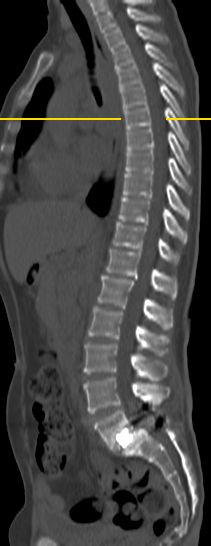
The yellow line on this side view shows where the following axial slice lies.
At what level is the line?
The slice is at T6.
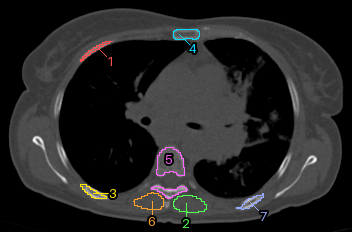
CT, axial slice, bone window.
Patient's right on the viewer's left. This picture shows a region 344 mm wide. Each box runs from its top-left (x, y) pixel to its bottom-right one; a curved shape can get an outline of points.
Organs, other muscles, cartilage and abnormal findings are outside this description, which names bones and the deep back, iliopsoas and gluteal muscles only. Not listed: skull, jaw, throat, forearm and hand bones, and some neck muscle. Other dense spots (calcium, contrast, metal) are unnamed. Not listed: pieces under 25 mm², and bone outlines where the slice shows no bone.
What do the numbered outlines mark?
1: right 3rd rib
2: left deep back muscles
3: right 6th rib
4: sternum
5: T6 vertebra
6: right deep back muscles
7: left 6th rib
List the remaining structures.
Part of T5: (164, 201) to (169, 208)
Left 3rd rib: (237, 33) to (252, 40)
Left 4th rib: (287, 76) to (298, 112)
Left 5th rib: (279, 152) to (292, 175)
Right 4th rib: (54, 90) to (63, 115)
Right 5th rib: (56, 141) to (66, 166)
Left scapula: (276, 155) to (316, 196)
Right scapula: (32, 135) to (66, 182)